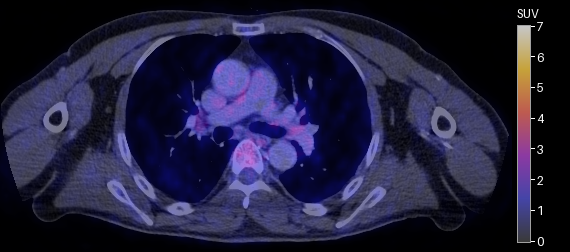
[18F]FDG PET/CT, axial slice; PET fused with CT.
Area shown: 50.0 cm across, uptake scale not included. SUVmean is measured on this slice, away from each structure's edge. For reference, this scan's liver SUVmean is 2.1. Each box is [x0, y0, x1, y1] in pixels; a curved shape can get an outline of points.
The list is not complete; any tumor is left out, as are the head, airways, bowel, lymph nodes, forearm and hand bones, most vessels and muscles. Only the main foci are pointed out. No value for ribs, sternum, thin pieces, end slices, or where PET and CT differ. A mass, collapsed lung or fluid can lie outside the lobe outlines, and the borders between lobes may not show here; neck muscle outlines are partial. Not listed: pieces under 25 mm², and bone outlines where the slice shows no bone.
Thoracic level.
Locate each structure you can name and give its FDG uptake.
The left lower lobe is at [280, 142, 359, 201], SUVmean 0.6, well below the liver. Right lower lobe, [160, 141, 236, 201], SUVmean 0.6, well below the liver. Left upper lobe, [251, 33, 370, 161], SUVmean 0.5, well below the liver. The right upper lobe is at [126, 35, 239, 188], SUVmean 0.5, well below the liver. Aorta [214, 59, 250, 94] and [268, 141, 296, 169]: SUVmean 1.4, below the liver. The pulmonary artery is at outline 260,69 273,76 274,103 279,109 303,127 313,129 313,141 308,146 289,137 259,111 223,124 208,120 212,113 247,92 252,76, SUVmean 1.5, below the liver. The left deep back muscles are at [251, 192, 283, 221], SUVmean 0.7. Right deep back muscles, [208, 190, 240, 223], SUVmean 0.6. Left humerus, [431, 107, 455, 139], SUVmean 0.4. The right humerus is at [44, 102, 67, 132], SUVmean 0.4. Left scapula outline 376,186 384,189 383,195 373,205 359,211 348,222 337,226 338,222 346,219 356,210: SUVmean 0.9. Right scapula, outline 113,179 122,185 132,203 151,220 150,224 135,209 112,193 108,182, SUVmean 1.1. The sternum is at [233, 23, 263, 35]. The vertebrae (parts of two levels) are at [232, 139, 262, 174] and [229, 181, 271, 194] and [242, 196, 248, 206], SUVmean 2.3. The right ribs are at [132, 38, 170, 75] and [118, 133, 130, 166] and [135, 176, 154, 198] and [169, 202, 193, 214]. The left ribs are at [321, 35, 364, 80] and [366, 135, 377, 166] and [341, 178, 360, 198] and [303, 204, 325, 214].